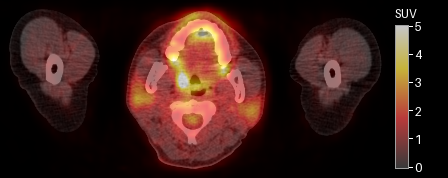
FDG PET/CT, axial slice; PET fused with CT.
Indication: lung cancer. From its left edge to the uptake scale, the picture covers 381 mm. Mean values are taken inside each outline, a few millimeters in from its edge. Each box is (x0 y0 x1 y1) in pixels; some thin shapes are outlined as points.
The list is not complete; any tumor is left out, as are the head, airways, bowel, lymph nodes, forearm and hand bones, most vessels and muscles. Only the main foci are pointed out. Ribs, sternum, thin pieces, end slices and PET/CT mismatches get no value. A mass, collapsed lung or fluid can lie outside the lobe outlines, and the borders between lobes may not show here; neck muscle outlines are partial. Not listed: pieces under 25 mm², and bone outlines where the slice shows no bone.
Level of the upper cervical spine.
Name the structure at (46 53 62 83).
Right humerus, SUVmean about 0.6.
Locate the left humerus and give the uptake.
At (324 59 340 86); SUVmean about 0.6.
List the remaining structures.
Cervical vertebra: outline 190,99 198,103 209,101 214,106 214,112 206,123 200,112 183,112 180,116 180,123 186,129 199,129 194,135 194,143 189,142 189,136 175,122 174,110 170,108 172,103 188,103; SUVmean about 2.1
There is a focus of increased uptake at the level of the upper neck, near the midline, in front of the spine (peak over SUV 5, where the scale ends), at (169 54 207 91). There is a focus of increased uptake at the level of the upper neck, over 4 cm in front of the spine (peak SUV 4.9 in this picture), at (191 26 216 42). There is a focus of increased uptake at the level of the upper neck, left of the midline, in front of the spine (peak SUV 4.5 in this picture), at (218 51 228 75).